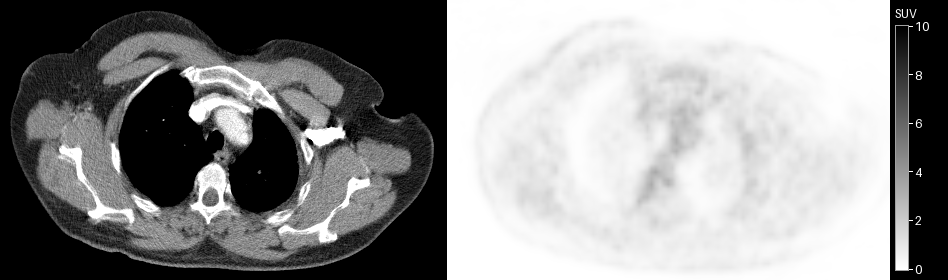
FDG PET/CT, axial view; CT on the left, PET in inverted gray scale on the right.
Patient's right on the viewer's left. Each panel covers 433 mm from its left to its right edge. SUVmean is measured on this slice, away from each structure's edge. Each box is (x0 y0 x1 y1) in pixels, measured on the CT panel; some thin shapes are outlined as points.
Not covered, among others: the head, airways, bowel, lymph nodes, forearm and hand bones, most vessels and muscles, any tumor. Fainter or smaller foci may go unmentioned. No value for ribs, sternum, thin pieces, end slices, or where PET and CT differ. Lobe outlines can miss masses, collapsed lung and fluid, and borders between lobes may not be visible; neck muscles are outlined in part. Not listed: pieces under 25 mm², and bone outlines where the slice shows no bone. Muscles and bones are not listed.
The slice passes through the chest.
Left upper lobe, (230 109 298 211), SUVmean 0.5. The right upper lobe is at (119 70 209 205), SUVmean 0.4. The aorta is at (216 109 239 137).